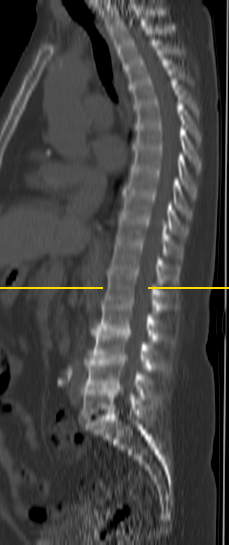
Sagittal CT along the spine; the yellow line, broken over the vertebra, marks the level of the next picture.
The line crosses the L1 vertebral body.
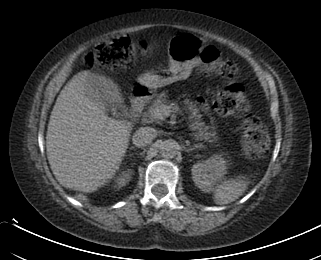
CT, axial slice, soft-tissue window.
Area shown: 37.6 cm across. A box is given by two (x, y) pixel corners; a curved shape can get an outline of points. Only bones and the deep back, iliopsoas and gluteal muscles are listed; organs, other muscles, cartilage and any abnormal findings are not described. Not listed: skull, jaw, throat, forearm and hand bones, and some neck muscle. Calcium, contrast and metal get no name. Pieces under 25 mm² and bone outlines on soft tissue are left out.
On this slice:
- L1 vertebra: (140, 161)-(181, 208)
- Left 10th rib: (274, 145)-(279, 158)
- Left 11th rib: (240, 190)-(254, 202)
- Left 12th rib: (205, 207)-(224, 210)
- Right 10th rib: (39, 134)-(41, 151)
- Right 11th rib: (67, 197)-(80, 205)
- Right 12th rib: (112, 202)-(125, 207)
- Left deep back muscles: (162, 207)-(215, 233)
- Right deep back muscles: (96, 205)-(150, 228)